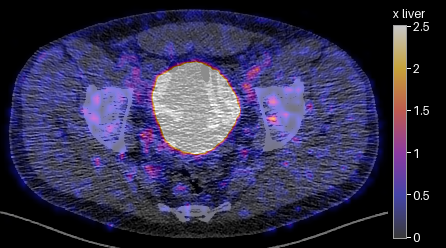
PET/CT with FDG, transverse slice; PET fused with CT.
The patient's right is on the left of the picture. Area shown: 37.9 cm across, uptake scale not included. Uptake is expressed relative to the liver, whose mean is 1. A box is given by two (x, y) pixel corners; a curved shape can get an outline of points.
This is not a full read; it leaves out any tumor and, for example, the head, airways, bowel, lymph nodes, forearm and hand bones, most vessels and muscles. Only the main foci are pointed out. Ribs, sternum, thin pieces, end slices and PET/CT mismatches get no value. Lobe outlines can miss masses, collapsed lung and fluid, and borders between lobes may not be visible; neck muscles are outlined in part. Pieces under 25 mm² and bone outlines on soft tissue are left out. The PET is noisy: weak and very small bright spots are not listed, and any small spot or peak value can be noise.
Pelvis.
| Structure | Location | Uptake |
|---|---|---|
| left external iliac or femoral artery | (256, 55)-(269, 66) | - |
| right external iliac or femoral artery | (118, 58)-(129, 69) | - |
| left external iliac or femoral vein | (244, 66)-(258, 95) | - |
| right external iliac or femoral vein | (127, 67)-(145, 89) | - |
| left gluteus maximus | (235, 147)-(360, 217) | mean uptake 0.2 times the liver's |
| right gluteus maximus | outline (27, 135) (52, 155) (106, 167) (125, 175) (154, 206) (157, 217) (144, 217) (113, 208) (45, 180) (30, 162) | mean uptake 0.1 times the liver's |
| left gluteus medius | (298, 64)-(363, 155) | mean uptake 0.2 times the liver's |
| right gluteus medius | (22, 67)-(71, 155) | mean uptake 0.3 times the liver's |
| left gluteus minimus | (299, 87)-(328, 142) | mean uptake 0.3 times the liver's |
| right gluteus minimus | (56, 83)-(95, 143) | mean uptake 0.3 times the liver's |
| left iliopsoas | (261, 43)-(314, 82) | mean uptake 0.3 times the liver's |
| right iliopsoas | (76, 46)-(128, 86) | mean uptake 0.2 times the liver's |
| left ilium and acetabulum | (255, 78)-(305, 151) | mean uptake 0.5 times the liver's |
| right ilium and acetabulum | (82, 84)-(132, 152) | mean uptake 0.5 times the liver's |
| sacrum | (158, 203)-(229, 222) | mean uptake 0.2 times the liver's |
There is also increased uptake at (152, 62)-(239, 153) (peak above 2.5 times the liver's mean, the top of the scale).